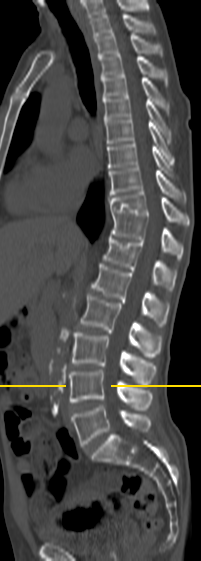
The yellow line on this side view shows where the following axial slice lies.
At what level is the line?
Level: L4.
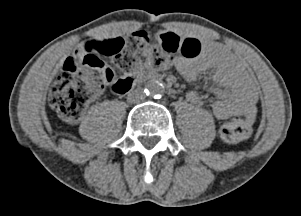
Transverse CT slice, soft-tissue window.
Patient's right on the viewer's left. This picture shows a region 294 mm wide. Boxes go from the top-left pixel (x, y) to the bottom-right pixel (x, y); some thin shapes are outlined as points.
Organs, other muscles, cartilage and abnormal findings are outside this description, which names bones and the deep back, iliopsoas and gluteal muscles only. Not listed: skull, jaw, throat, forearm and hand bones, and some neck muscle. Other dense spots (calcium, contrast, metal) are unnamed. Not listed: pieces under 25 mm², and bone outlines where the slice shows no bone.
| Structure | Location |
|---|---|
| part of L3 | (146, 173) to (151, 182) |
| L4 vertebra | (111, 103) to (183, 166) |
| left deep back muscles | (155, 156) to (211, 200) |
| right deep back muscles | (86, 153) to (143, 199) |
| left psoas | (175, 101) to (213, 148) |
| right psoas | (80, 101) to (125, 142) |